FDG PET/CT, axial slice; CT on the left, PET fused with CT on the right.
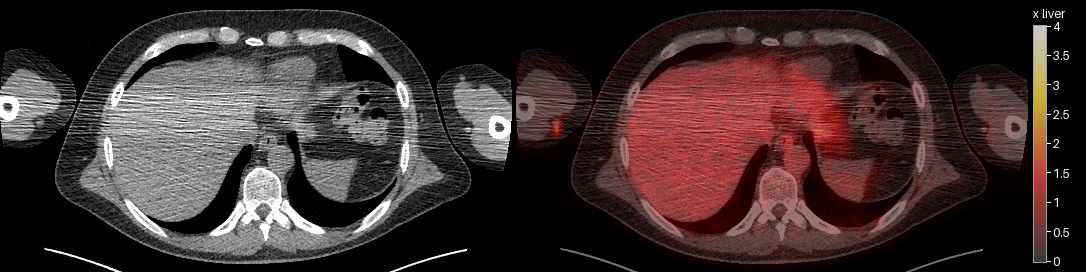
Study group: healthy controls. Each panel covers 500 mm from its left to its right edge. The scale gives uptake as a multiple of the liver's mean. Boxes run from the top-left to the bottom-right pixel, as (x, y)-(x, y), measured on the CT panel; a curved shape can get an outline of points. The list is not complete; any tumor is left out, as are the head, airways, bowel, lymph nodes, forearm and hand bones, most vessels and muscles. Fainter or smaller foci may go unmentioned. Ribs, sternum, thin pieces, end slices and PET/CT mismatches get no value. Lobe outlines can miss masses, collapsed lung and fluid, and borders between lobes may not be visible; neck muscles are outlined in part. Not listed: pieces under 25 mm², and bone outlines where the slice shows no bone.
Lower chest and upper abdomen.
The liver is at (113, 62)-(251, 219), mean uptake on this slice 1.1 times the whole liver's mean. Left lower lobe outline (292, 132) (297, 134) (300, 142) (306, 176) (327, 197) (355, 202) (375, 197) (388, 186) (392, 187) (375, 208) (350, 224) (325, 227) (305, 219) (288, 194) (288, 182) (296, 170) (296, 154) (287, 141): mean uptake 0.3 times the liver's. Right lower lobe outline (244, 146) (251, 146) (249, 159) (241, 168) (234, 205) (223, 222) (200, 233) (181, 233) (152, 219) (182, 221) (203, 211) (218, 193) (230, 165): mean uptake 0.5 times the liver's. The right middle lobe is at outline (181, 43) (217, 43) (218, 47) (189, 58) (153, 65) (129, 84) (144, 63). The left upper lobe is at (339, 45)-(392, 85), mean uptake 0.1 times the liver's. Spleen, (307, 159)-(352, 197), mean uptake 0.7 times the liver's. Right ventricle (268, 57)-(314, 106): mean uptake 0.9 times the liver's. Aorta, (269, 146)-(294, 173), mean uptake 1.0 times the liver's. Inferior vena cava (232, 123)-(257, 147): mean uptake 1.1 times the liver's. The left deep back muscles are at (271, 226)-(319, 248), mean uptake 0.4 times the liver's. Right deep back muscles (217, 226)-(262, 249): mean uptake 0.4 times the liver's. Left humerus (488, 115)-(510, 138): mean uptake 0.3 times the liver's. Right humerus (0, 96)-(19, 120): mean uptake 0.2 times the liver's. Sternum at (246, 38)-(261, 44). The vertebrae (parts of two levels) are at (240, 167)-(290, 228) and (261, 224)-(268, 239), mean uptake 0.7 times the liver's. Right ribs: (146, 46)-(158, 57) and (112, 83)-(123, 103) and (104, 137)-(111, 165) and outline (124, 200) (130, 201) (144, 217) (156, 224) (165, 236) (141, 223) and outline (241, 202) (244, 211) (235, 225) (225, 233) (212, 236) (212, 230) (227, 220). Left ribs: (358, 41)-(371, 54) and (397, 81)-(407, 106) and (401, 141)-(408, 171) and (355, 200)-(390, 231) and outline (283, 201) (300, 217) (320, 227) (323, 233) (312, 233) (298, 226) (281, 209).